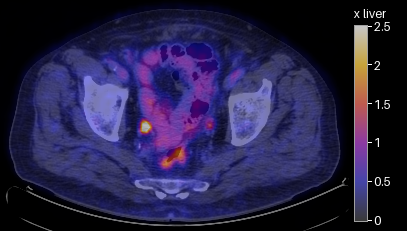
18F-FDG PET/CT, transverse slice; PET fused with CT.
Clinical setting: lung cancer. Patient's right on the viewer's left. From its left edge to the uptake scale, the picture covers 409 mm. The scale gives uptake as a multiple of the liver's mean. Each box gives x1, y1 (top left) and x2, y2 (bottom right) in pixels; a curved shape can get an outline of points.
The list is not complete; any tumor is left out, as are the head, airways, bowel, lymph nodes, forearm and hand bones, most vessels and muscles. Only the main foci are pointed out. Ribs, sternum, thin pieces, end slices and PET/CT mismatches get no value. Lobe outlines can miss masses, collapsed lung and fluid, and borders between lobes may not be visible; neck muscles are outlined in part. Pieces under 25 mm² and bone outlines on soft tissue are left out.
Pelvis.
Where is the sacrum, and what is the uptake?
At x1=135 y1=179 x2=191 y2=198 and x1=193 y1=182 x2=208 y2=190; mean uptake 0.4 times the liver's.
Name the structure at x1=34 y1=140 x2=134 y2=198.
Right gluteus maximus, mean uptake 0.3 times the liver's.
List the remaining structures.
Right ilium and acetabulum: x1=83 y1=76 x2=126 y2=141; mean uptake 0.4 times the liver's
Left iliopsoas: x1=235 y1=59 x2=283 y2=91; mean uptake 0.2 times the liver's
Left gluteus minimus: outline 283,79 289,80 291,84 288,109 272,132 258,141 276,106 278,86; mean uptake 0.3 times the liver's
Left gluteus medius: x1=255 y1=83 x2=317 y2=155; mean uptake 0.3 times the liver's
Right external iliac or femoral artery: x1=108 y1=61 x2=117 y2=70
Left gluteus maximus: x1=208 y1=146 x2=317 y2=200; mean uptake 0.3 times the liver's
Right gluteus medius: x1=35 y1=78 x2=71 y2=145; mean uptake 0.3 times the liver's
Left external iliac or femoral vein: x1=223 y1=75 x2=236 y2=89
Left ilium and acetabulum: x1=229 y1=79 x2=271 y2=145; mean uptake 0.4 times the liver's
Right iliopsoas: x1=73 y1=56 x2=117 y2=84; mean uptake 0.4 times the liver's
Left external iliac or femoral artery: x1=235 y1=69 x2=244 y2=78
Right external iliac or femoral vein: x1=117 y1=68 x2=127 y2=81
Right gluteus minimus: outline 63,77 68,80 74,100 92,134 81,132 64,107 60,93 60,81; mean uptake 0.3 times the liver's
There is increased uptake at x1=142 y1=122 x2=150 y2=131 (peak over 2.5 x liver, where the scale ends).